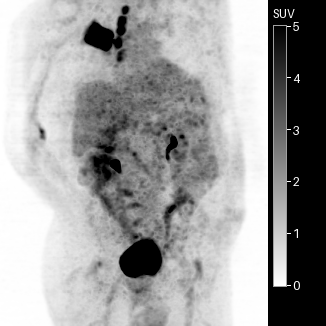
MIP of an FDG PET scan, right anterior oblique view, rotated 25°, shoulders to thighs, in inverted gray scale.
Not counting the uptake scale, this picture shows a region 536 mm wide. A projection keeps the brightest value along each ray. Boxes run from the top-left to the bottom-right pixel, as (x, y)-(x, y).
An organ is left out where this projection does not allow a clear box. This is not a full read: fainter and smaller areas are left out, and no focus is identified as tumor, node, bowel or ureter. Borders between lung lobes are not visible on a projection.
Visible uptake, head to foot:
- Heart: (111, 53)-(194, 99); peak SUV 3.8 in this picture
- Liver: (69, 78)-(166, 161); projected value about SUV 2.7
- Left kidney: (151, 116)-(193, 165); peak over SUV 5, where the scale ends
- Right kidney: (84, 139)-(127, 185); peak over SUV 5, where the scale ends
- Urinary bladder: (117, 236)-(168, 284); peak over SUV 5, where the scale ends
An area of increased uptake lies in the chest, right of the midline, covering (81, 15)-(127, 54); peak over SUV 5, where the scale ends. Focal uptake in the lower neck or upper chest, right of the midline, at (120, 4)-(130, 14): peak over SUV 5, where the scale ends. Focal uptake in the chest, right of the midline, at (114, 47)-(128, 63): peak over SUV 5, where the scale ends.
Further increased uptake at (96, 142)-(107, 149), (122, 188)-(133, 195), (163, 206)-(169, 218) and (168, 204)-(176, 213) (brightest of these: peak over SUV 5, where the scale ends) lies outside the named organs, though on this projection it may overlap them. There is also increased uptake at (89, 153)-(116, 188) and (102, 124)-(120, 145) on this projection (brightest of these: peak over SUV 5, where the scale ends).